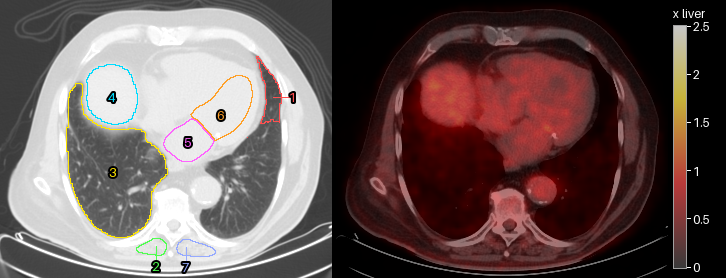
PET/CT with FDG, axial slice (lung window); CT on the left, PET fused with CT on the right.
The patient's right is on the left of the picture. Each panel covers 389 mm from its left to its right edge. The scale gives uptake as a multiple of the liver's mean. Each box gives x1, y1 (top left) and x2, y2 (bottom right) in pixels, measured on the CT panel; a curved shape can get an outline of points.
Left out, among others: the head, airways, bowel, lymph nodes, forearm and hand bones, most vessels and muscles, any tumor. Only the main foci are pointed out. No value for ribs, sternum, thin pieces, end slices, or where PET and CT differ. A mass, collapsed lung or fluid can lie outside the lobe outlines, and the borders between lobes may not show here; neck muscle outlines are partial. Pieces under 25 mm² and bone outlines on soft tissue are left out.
Level of the lung bases and upper abdomen.
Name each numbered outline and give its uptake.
1: left upper lobe
2: right deep back muscles, mean uptake 0.3 times the liver's
3: right lower lobe, mean uptake 0.3 times the liver's
4: liver, mean uptake on this slice 0.9 times the whole liver's mean
5: left atrium, mean uptake 0.7 times the liver's
6: left ventricle, mean uptake 0.7 times the liver's
7: left deep back muscles, mean uptake 0.3 times the liver's
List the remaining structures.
Left lower lobe: x1=200 y1=120 x2=281 y2=238; mean uptake 0.3 times the liver's
Myocardium: outline 235,67 247,69 255,76 259,87 259,105 246,133 234,143 219,145 215,141 233,132 249,111 253,97 249,78 242,74 230,76 209,99 190,113 188,104 216,76; mean uptake 0.5 times the liver's
Right atrium: x1=141 y1=78 x2=183 y2=130; mean uptake 0.7 times the liver's
Right ventricle: x1=162 y1=53 x2=235 y2=105; mean uptake 0.7 times the liver's
Aorta: x1=191 y1=175 x2=220 y2=204; mean uptake 0.8 times the liver's
Inferior vena cava: x1=142 y1=118 x2=160 y2=131
Right scapula: x1=34 y1=178 x2=49 y2=193
Sternum: x1=156 y1=30 x2=179 y2=44
Vertebrae (parts of two levels): x1=157 y1=190 x2=188 y2=231 and x1=159 y1=231 x2=182 y2=244
Right ribs: x1=81 y1=47 x2=95 y2=64 and x1=59 y1=89 x2=66 y2=114 and x1=60 y1=134 x2=65 y2=158 and x1=63 y1=176 x2=79 y2=215 and outline 155,214 158,217 158,223 144,240 132,245 113,244 140,233 152,221
Left ribs: x1=277 y1=76 x2=288 y2=101 and x1=282 y1=121 x2=287 y2=145 and x1=272 y1=169 x2=283 y2=207 and outline 191,215 208,234 232,244 220,246 202,239 188,223